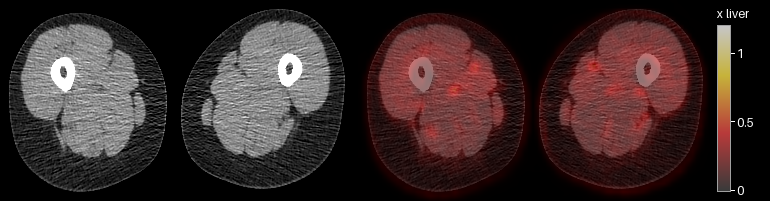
18F-FDG PET/CT, axial view; CT on the left, PET fused with CT on the right.
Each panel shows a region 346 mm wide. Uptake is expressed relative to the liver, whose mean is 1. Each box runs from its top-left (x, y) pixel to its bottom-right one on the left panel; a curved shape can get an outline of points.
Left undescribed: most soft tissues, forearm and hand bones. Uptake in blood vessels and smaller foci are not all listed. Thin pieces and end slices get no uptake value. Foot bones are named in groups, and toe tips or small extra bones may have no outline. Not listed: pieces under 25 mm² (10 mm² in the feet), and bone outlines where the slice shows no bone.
Thighs.
On this slice:
- Left femur: (278, 53) to (302, 86); about 0.2 x liver
- Right femur: (50, 56) to (75, 91); about 0.2 x liver